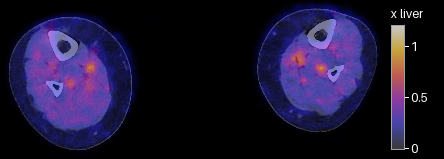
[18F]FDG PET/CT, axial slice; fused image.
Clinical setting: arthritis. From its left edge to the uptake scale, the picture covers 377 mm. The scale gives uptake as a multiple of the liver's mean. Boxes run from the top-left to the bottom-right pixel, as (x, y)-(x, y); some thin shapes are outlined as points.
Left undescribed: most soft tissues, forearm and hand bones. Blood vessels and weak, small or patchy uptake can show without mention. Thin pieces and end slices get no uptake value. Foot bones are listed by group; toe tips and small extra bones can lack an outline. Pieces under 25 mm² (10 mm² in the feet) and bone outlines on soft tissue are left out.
The slice passes through the lower legs.
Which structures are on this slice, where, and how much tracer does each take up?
On this slice:
- Left fibula: (329, 65)-(343, 81)
- Right fibula: (46, 80)-(62, 96)
- Left tibia: (307, 19)-(335, 49); mean uptake 0.1 times the liver's
- Right tibia: (48, 30)-(77, 61); mean uptake 0.1 times the liver's